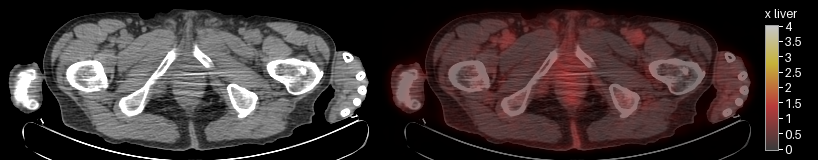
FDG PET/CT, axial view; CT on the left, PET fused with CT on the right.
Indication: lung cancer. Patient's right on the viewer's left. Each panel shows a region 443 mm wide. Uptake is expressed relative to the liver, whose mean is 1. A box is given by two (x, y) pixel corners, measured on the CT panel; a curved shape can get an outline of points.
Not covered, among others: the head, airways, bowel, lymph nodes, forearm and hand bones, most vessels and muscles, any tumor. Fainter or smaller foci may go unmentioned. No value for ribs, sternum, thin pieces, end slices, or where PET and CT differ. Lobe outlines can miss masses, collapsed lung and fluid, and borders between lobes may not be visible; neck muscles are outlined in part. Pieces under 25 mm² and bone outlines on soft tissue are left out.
Pelvic level.
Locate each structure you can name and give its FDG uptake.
Left gluteus maximus, (207, 99)-(295, 140), mean uptake 0.3 times the liver's. Right gluteus maximus (80, 100)-(176, 140): mean uptake 0.3 times the liver's. Left iliopsoas (264, 36)-(288, 54): mean uptake 0.3 times the liver's. The right iliopsoas is at (97, 49)-(113, 64). Left ischium, (228, 83)-(256, 118), mean uptake 0.5 times the liver's. The left inferior pubic (ischiopubic) ramus is at (192, 45)-(212, 70). The right inferior pubic (ischiopubic) ramus and ischium are at outline (173, 49) (174, 59) (148, 88) (141, 111) (129, 116) (125, 114) (120, 108) (120, 100) (142, 88), mean uptake 0.4 times the liver's. Left femur (267, 58)-(321, 94): mean uptake 0.2 times the liver's. Right femur (66, 60)-(106, 91): mean uptake 0.3 times the liver's.